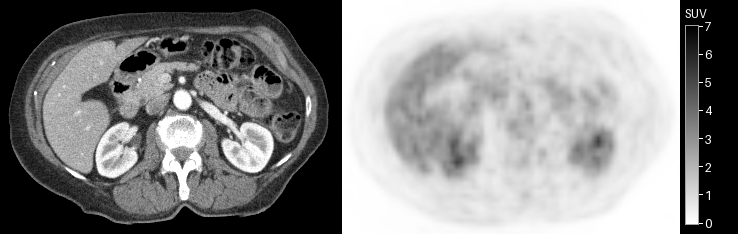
FDG PET/CT, axial view; CT on the left, PET in inverted gray scale on the right.
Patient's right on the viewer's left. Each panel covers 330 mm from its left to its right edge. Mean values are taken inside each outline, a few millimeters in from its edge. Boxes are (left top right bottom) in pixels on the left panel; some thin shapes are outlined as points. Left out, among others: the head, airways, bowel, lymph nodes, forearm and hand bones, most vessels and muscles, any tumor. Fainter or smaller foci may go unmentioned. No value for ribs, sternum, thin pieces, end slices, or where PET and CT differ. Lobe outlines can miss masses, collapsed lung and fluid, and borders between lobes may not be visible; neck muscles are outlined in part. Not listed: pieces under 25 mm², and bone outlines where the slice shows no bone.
Abdomen.
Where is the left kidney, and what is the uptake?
At (222 122 273 172); SUVmean about 3.1.
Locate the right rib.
At (65 167 84 178).
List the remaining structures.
Liver: (42 37 144 172); SUVmean about 2.7
Left psoas: (202 121 218 157)
Right psoas: (145 127 155 160)
Left deep back muscles: (190 167 253 206); SUVmean about 0.8
Right kidney: (96 122 136 177); SUVmean about 3.4
Right deep back muscles: (116 173 175 210); SUVmean about 0.8
Pancreas: (133 62 195 100); SUVmean about 2.2
Vertebrae (parts of two levels): (157 116 201 147) and (161 150 173 173) and (190 150 201 170) and (170 161 195 200); SUVmean about 2.1
Stomach: (114 48 160 80) and (157 36 187 55); SUVmean about 1.4
Aorta: (173 90 190 109); SUVmean about 2.2
Inferior vena cava: (147 96 167 113); SUVmean about 1.8
Left ribs: (305 96 310 113) and (278 154 290 164)
Increased uptake in or close to the left kidney lies at (253 136 259 146); peak SUV 5.3 in this picture. On PET there is increased uptake at (110 142 112 150) and (111 155 119 165), in or next to the right kidney (brightest of these: peak SUV 5.2 in this picture).